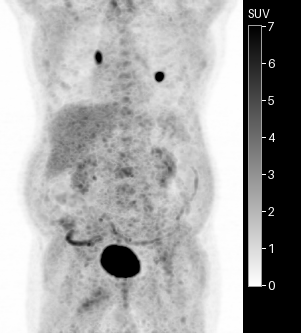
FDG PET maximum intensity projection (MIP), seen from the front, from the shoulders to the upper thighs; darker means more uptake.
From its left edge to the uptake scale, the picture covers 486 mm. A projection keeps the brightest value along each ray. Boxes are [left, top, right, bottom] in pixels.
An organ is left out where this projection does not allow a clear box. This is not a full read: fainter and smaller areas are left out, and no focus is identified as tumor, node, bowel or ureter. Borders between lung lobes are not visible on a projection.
Left kidney, [145, 149, 179, 192], peak SUV 4.9 in this picture. Right kidney, [67, 154, 100, 200], peak SUV 4.8 in this picture. The urinary bladder is at [98, 244, 140, 281], peak above SUV 7, the top of the scale.
Focal uptake in the chest, left of the midline, at [153, 71, 164, 82]: peak above SUV 7, the top of the scale. There is a focus of increased uptake in the right lung field, in or next to the right lower lobe (peak above SUV 7, the top of the scale), at [93, 49, 102, 65]. There is a focus of increased uptake in the lower neck, right of the midline (peak SUV 4.8 in this picture), at [108, 0, 121, 17]. A focus of increased uptake lies in the lower neck, near the midline, at [126, 7, 132, 12]; peak SUV 3.7 in this picture. Focal uptake in the lower neck, near the midline, at [126, 4, 134, 9]: peak SUV 3.5 in this picture.
Further areas of uptake project over the abdomen or pelvis at [64, 229, 92, 246], [81, 300, 93, 308], [62, 223, 73, 230] and [110, 223, 118, 234]; highest among them: peak SUV 6.2 in this picture.